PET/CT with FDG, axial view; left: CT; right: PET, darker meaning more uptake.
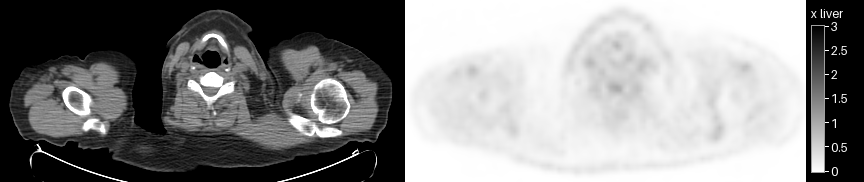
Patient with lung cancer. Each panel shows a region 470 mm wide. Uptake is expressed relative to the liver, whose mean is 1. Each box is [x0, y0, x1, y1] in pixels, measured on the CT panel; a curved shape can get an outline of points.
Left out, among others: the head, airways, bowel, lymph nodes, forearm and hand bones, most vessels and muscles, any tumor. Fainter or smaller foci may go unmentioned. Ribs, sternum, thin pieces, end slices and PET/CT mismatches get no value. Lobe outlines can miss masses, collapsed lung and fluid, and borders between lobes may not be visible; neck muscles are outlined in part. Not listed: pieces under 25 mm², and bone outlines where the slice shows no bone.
Level of the middle cervical spine.
Structures:
Right deep back muscles (part): [187, 106, 196, 116]
Left clavicle: [291, 116, 315, 134]
Left humerus: [311, 79, 349, 124]; mean uptake 0.2 times the liver's
Right humerus: [63, 86, 90, 115]; mean uptake 0.3 times the liver's
Left scapula: [315, 124, 339, 136]
Right scapula: [84, 120, 94, 129]
Cervical vertebrae (parts of two levels): [202, 72, 220, 85] and outline 221,78 222,86 232,82 233,89 212,101 188,85 188,81 192,80 199,86 205,96 213,97 222,87 221,85 215,85